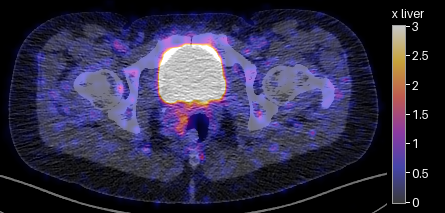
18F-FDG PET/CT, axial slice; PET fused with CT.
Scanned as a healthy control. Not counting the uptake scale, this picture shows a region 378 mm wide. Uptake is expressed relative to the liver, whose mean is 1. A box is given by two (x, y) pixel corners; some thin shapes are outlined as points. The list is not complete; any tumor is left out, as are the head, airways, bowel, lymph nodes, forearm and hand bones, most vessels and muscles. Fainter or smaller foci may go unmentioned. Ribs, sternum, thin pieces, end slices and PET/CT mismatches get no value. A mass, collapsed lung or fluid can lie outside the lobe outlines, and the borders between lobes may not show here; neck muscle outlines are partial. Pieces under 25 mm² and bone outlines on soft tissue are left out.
Pelvic level.
Bladder (166, 52)-(218, 89): peak above the display maximum of 3 x liver. Left femoral artery at (260, 38)-(266, 44). Right femoral artery: (113, 40)-(120, 47). Right femoral vein: (120, 43)-(126, 48). The left gluteus maximus is at outline (333, 111) (343, 111) (342, 130) (323, 144) (223, 179) (215, 179) (207, 170) (210, 158) (216, 152) (259, 142), about 0.2 x liver. Right gluteus maximus outline (44, 112) (75, 128) (166, 155) (174, 160) (175, 173) (168, 179) (155, 179) (53, 147) (46, 141) (39, 124): about 0.2 x liver. Right gluteus medius: (43, 75)-(63, 117). The right gluteus minimus is at (59, 95)-(74, 108). Left iliopsoas muscle (269, 40)-(297, 60): about 0.2 x liver. Right iliopsoas muscle, (87, 43)-(112, 62), about 0.2 x liver. Left acetabulum, ischium and pubis outline (206, 32) (225, 35) (231, 48) (254, 65) (252, 88) (255, 93) (265, 92) (277, 101) (277, 111) (266, 127) (250, 130) (247, 125) (250, 106) (243, 66) (239, 62) (221, 64) (208, 53) (193, 47) (193, 35): about 0.6 x liver. The right acetabulum, ischium and pubis are at outline (176, 34) (186, 35) (189, 44) (176, 51) (165, 64) (144, 68) (140, 72) (135, 100) (139, 131) (123, 130) (109, 117) (107, 109) (129, 96) (124, 69) (145, 57) (160, 38), about 0.6 x liver. Coccyx or lowest sacrum: (190, 154)-(197, 165). Left femur (262, 64)-(334, 108): about 0.2 x liver. Right femur, (73, 69)-(122, 110), about 0.2 x liver.
On PET there is increased uptake at (158, 44)-(225, 105), in or next to the bladder (peak above the display maximum of 3 x liver). The bladder's uptake reaches beyond its CT outline.